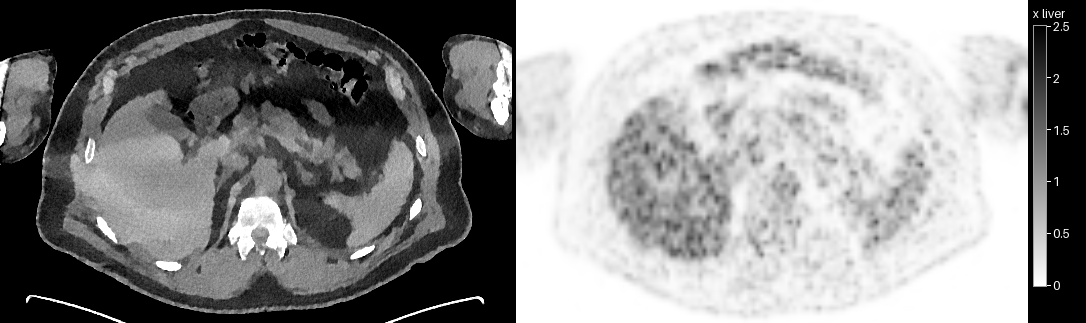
PET/CT with FDG, transverse slice; CT on the left, PET in inverted gray scale on the right.
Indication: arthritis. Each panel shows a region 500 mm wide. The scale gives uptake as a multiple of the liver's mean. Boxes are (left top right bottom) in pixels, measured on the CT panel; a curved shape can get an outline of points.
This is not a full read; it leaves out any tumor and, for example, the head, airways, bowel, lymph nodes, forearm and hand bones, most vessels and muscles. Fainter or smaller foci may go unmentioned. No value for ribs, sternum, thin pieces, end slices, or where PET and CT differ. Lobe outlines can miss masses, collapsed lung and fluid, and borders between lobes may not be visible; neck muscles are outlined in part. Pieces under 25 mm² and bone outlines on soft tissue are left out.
Abdomen.
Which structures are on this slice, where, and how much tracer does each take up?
Anatomy and uptake:
- Left adrenal gland: (295 158 314 183)
- Right adrenal gland: (215 170 231 191)
- Gallbladder: (144 104 186 137); mean uptake 0.5 times the liver's
- Liver: (90 92 217 258); here 1.0 times the whole liver's mean
- Pancreas: outline 264,102 291,110 312,135 320,135 324,141 331,139 339,149 346,147 354,155 360,172 350,177 334,161 315,160 300,141 273,128 263,118 257,119 255,128 246,137 233,137 233,116 244,107 258,110; mean uptake 0.6 times the liver's
- Spleen: (348 142 413 247) and (328 193 346 203); mean uptake 0.8 times the liver's
- Stomach: (195 87 235 115); mean uptake 0.5 times the liver's
- Aorta: (253 161 281 192); mean uptake 0.8 times the liver's
- Inferior vena cava: (221 153 248 171); mean uptake 0.7 times the liver's
- Portal and splenic vein: (198 136 234 157) and outline 261,125 269,125 282,135 289,136 300,147 300,151 288,149 275,138 256,132 256,127; mean uptake 0.5 times the liver's
- Left deep back muscles: (268 250 345 289); mean uptake 0.2 times the liver's
- Right deep back muscles: (177 251 257 295); mean uptake 0.2 times the liver's
- Left humerus: (490 59 511 124); mean uptake 0.3 times the liver's
- Right humerus: (0 121 5 144)
- Vertebra: (235 197 287 259); mean uptake 0.6 times the liver's
- Right ribs: (86 139 94 162) and (98 217 116 242) and (229 230 236 241) and (157 262 181 270)
- Left ribs: (417 136 425 155) and (409 199 420 219) and (284 226 296 242) and (350 247 373 258)